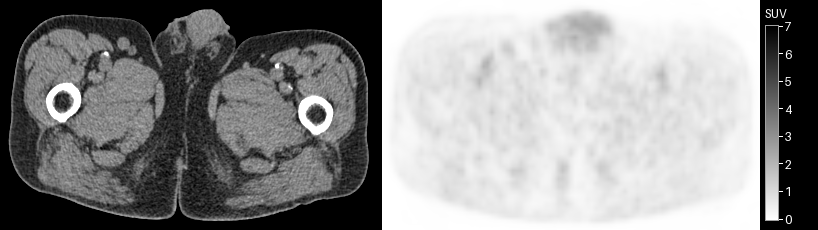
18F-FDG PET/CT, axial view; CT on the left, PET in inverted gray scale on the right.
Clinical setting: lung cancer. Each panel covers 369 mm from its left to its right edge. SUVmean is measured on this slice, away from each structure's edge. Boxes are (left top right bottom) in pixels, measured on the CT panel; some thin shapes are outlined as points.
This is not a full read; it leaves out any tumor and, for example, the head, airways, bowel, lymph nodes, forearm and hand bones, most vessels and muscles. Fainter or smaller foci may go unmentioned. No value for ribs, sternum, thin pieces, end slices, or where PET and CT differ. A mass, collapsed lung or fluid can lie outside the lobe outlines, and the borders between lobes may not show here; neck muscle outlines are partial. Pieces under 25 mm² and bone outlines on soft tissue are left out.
Level of the upper thighs, below the pelvic bones.
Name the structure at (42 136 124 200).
Right gluteus maximus, SUVmean about 0.7.
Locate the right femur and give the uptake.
At (46 82 80 122); SUVmean about 0.6.
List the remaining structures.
Left gluteus maximus: (248 147 330 202); SUVmean about 0.6
Left femur: (298 95 332 134); SUVmean about 0.7